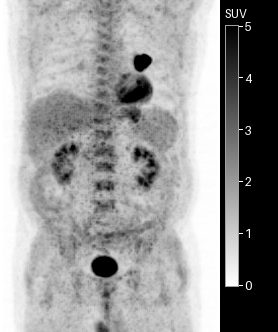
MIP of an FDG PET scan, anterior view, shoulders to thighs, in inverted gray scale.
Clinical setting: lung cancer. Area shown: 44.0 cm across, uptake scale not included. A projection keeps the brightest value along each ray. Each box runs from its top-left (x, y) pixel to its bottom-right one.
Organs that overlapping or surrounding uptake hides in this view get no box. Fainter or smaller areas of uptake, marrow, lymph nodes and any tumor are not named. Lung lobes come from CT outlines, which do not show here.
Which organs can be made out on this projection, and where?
Heart, (84, 64) to (155, 110), peak above the display maximum of SUV 5. Liver, (25, 88) to (122, 167), around SUV 2.4 as projected. Spleen, (126, 104) to (179, 155), around SUV 2.1 as projected. Right kidney, (47, 137) to (82, 189), peak above the display maximum of SUV 5. Left kidney (128, 142) to (164, 195): peak above the display maximum of SUV 5. Bladder, (90, 254) to (119, 284), peak above the display maximum of SUV 5.
There is a focus of increased uptake in the left lung field, in or next to the lower lobe of the left lung (peak above the display maximum of SUV 5), at (132, 53) to (152, 72).